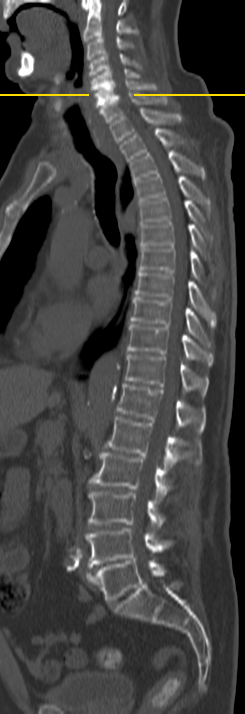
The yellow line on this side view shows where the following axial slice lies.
The line runs through the body of C6.
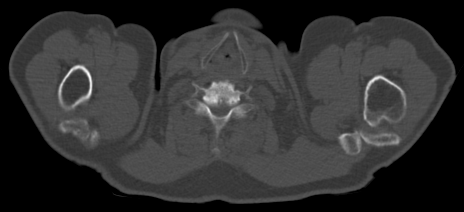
Transverse CT slice, bone window.
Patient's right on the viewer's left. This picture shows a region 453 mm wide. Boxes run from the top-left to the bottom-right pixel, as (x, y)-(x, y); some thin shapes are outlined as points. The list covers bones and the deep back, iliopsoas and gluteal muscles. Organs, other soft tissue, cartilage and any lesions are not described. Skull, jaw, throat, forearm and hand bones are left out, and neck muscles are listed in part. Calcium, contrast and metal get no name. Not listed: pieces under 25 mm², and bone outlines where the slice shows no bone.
| Structure | Location |
|---|---|
| C6 | (193, 79)-(250, 104) |
| part of C7 | outline (190, 99) (204, 103) (216, 117) (226, 116) (231, 108) (242, 103) (250, 103) (255, 107) (244, 116) (230, 116) (216, 133) (216, 126) (210, 117) (196, 113) (185, 102) |
| left clavicle | (336, 132)-(360, 154) |
| right clavicle | (87, 131)-(99, 144) |
| left humerus | (363, 75)-(407, 129) |
| right humerus | (57, 65)-(92, 112) |
| left scapula | (360, 128)-(400, 147) |
| right scapula | (58, 118)-(87, 139) |
| left paraspinal muscles (part) | (225, 125)-(255, 156) |
| right paraspinal muscles (part) | (180, 122)-(206, 155) |